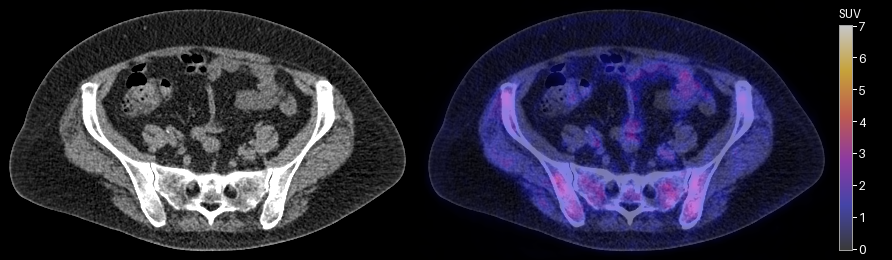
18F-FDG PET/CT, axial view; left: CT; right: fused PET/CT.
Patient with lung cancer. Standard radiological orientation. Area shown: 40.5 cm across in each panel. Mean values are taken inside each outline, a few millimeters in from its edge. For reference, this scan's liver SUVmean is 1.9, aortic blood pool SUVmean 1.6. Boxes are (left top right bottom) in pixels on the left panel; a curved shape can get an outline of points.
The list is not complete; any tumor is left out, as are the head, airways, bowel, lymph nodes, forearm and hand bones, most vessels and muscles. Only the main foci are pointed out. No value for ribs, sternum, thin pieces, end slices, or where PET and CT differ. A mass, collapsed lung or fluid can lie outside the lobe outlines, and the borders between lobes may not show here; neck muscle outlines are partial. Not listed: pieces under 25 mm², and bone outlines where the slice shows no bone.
The slice passes through the pelvis.
Outlined structures:
Right iliac artery: (165 125 175 133)
Left iliac vein: (243 148 256 159)
Right iliac vein: (168 134 176 145)
Left deep back muscles: (217 216 253 232); SUVmean 0.9
Right deep back muscles: (174 213 205 230); SUVmean 0.9
Left gluteus maximus: (286 194 310 219); SUVmean 1.1
Right gluteus maximus: (108 188 142 221); SUVmean 1.5
Left gluteus medius: (289 109 352 196); SUVmean 1.1
Right gluteus medius: outline 65,126 75,128 118,165 130,179 135,193 128,193 108,179 74,164 63,150 62,131; SUVmean 1.4
Right gluteus minimus: (76 108 90 139)
Left iliacus: outline 313,102 318,106 318,119 312,136 292,158 276,164 274,157 308,119; SUVmean 0.9
Left psoas: (253 126 278 152); SUVmean 0.9
Right iliacus: outline 99,113 104,113 122,136 150,154 150,158 132,158 112,144 100,127; SUVmean 0.8
Right psoas: (143 125 167 148); SUVmean 0.8
Left ilium: outline 317,80 327,80 332,86 336,118 302,156 288,183 281,216 276,224 265,229 260,216 269,195 271,169 295,159 316,130 319,121; SUVmean 2.0
Right ilium: outline 88,82 98,83 96,118 105,138 131,159 149,165 153,163 153,187 164,211 164,224 154,225 149,221 119,157 86,128 82,85; SUVmean 2.0
Sacrum: (153 165 270 224); SUVmean 1.9